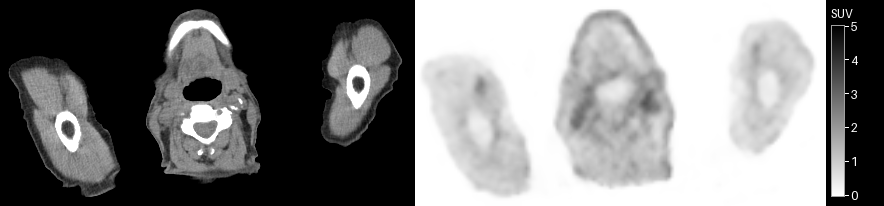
FDG PET/CT, transverse slice; CT on the left, PET in inverted gray scale on the right.
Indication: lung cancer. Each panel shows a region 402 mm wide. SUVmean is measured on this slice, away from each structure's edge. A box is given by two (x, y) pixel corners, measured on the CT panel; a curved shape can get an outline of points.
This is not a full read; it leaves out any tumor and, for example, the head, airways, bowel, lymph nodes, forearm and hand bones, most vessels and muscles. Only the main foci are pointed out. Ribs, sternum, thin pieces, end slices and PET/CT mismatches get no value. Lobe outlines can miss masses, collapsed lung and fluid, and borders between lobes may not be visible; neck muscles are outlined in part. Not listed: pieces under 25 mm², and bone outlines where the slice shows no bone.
Level of the middle cervical spine.
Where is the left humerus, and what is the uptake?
At (347, 64)-(369, 107); mean SUV 0.5.
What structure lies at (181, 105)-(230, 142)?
Cervical vertebra, mean SUV 1.4.
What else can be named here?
Right humerus: (55, 110)-(79, 151); mean SUV 0.5